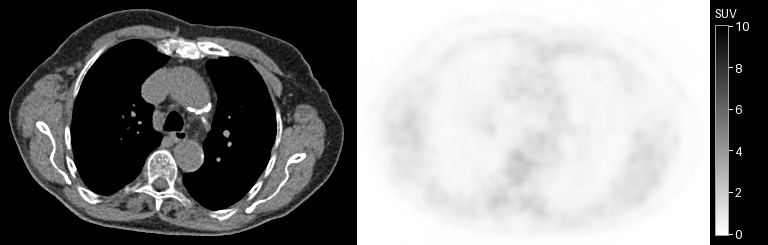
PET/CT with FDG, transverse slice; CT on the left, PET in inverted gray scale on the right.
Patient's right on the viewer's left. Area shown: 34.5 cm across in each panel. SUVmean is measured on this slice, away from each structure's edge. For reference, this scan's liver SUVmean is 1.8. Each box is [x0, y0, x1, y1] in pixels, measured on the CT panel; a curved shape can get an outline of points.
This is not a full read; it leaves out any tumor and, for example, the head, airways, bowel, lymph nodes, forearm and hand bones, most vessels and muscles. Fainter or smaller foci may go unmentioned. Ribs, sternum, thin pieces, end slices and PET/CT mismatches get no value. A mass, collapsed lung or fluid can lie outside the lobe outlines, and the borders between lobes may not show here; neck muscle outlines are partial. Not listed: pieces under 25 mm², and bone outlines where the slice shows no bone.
Thoracic level.
On this slice:
- Left lower lobe: [183, 172, 236, 210]; SUVmean 0.4, well below the liver
- Left upper lobe: [195, 58, 276, 199]; SUVmean 0.4, well below the liver
- Right upper lobe: [72, 40, 168, 194]; SUVmean 0.4, well below the liver
- Aorta: [167, 68, 208, 108] and [173, 140, 203, 171]; SUVmean 1.1, below the liver
- Left deep back muscles: [163, 200, 189, 218]; SUVmean 1.5
- Right deep back muscles: [126, 194, 152, 211]; SUVmean 1.7
- Left scapula: outline 298,153 303,153 304,158 288,166 288,176 277,192 247,212 246,209 253,203 267,198 277,189 285,178 285,167 288,160
- Right scapula: outline 39,121 46,124 53,137 55,143 53,161 67,175 70,184 62,179 64,177 50,160 53,145 49,136 37,127 36,124
- Sternum: [171, 40, 201, 58]
- Vertebrae (parts of two levels): outline 157,151 168,152 176,163 172,187 189,200 189,207 172,196 155,198 145,191 133,191 149,182 147,163 150,155 and [157, 200, 162, 208]; SUVmean 1.9
- Right ribs: [73, 51, 100, 94] and [66, 128, 69, 148] and [67, 157, 75, 176] and [78, 188, 100, 202]
- Left ribs: [277, 114, 280, 145] and [264, 155, 274, 176] and [247, 182, 260, 199] and [210, 209, 234, 219]